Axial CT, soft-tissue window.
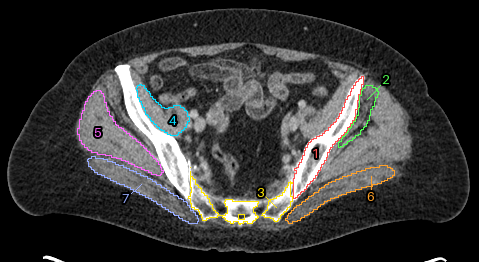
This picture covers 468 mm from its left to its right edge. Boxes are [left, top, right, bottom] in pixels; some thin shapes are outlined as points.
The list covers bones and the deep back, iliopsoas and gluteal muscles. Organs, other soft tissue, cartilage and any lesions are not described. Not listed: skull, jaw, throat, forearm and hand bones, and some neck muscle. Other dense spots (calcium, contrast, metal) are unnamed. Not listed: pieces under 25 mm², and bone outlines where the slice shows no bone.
Pelvis.
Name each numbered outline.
1: left hip bone
2: left gluteus minimus
3: sacrum
4: right iliopsoas
5: right gluteus medius
6: left gluteus maximus
7: right gluteus maximus
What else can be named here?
Right hip bone: outline 117,65 129,65 130,80 144,114 177,142 187,164 187,195 182,194 168,178 153,142 128,114
Left gluteus medius: [325, 93, 407, 177]
Right gluteus minimus: outline 110,79 118,82 124,107 150,142 149,146 117,118 108,100 107,84
Left iliopsoas: outline 347,76 354,76 355,81 332,123 315,137 305,134 296,121 299,108 306,105 318,110